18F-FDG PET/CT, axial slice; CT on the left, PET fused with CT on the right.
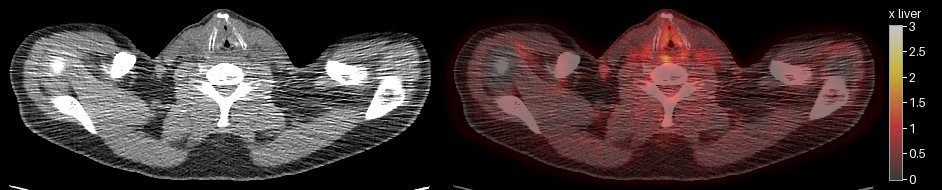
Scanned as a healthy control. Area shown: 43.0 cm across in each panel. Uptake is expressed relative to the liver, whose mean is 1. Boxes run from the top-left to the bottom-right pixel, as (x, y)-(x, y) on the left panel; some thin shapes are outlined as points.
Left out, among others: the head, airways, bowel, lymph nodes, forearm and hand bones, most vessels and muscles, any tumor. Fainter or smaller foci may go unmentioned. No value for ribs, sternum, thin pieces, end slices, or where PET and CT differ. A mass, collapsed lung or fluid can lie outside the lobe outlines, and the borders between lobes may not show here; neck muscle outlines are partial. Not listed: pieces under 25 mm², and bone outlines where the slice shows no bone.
Level of the lower cervical spine.
Left paraspinal muscles (part), (232, 101)-(257, 134), about 0.5 x liver. Right paraspinal muscles (part), (188, 99)-(215, 131), about 0.5 x liver. The left clavicle is at (325, 60)-(369, 85), about 0.4 x liver. Right clavicle (108, 52)-(135, 78): about 0.4 x liver. Right humerus, (46, 52)-(70, 79), about 0.1 x liver. The left scapula is at (365, 60)-(403, 118), about 0.3 x liver. Right scapula, outline (50, 79) (63, 79) (59, 90) (81, 105) (93, 124) (94, 133) (78, 119) (54, 106) and (82, 59)-(110, 79), about 0.3 x liver. Cervical vertebrae (parts of two levels) at (201, 64)-(241, 77) and (207, 73)-(221, 83) and (228, 73)-(243, 83) and outline (193, 81) (211, 84) (221, 96) (231, 95) (244, 82) (255, 81) (258, 84) (232, 102) (227, 110) (227, 124) (219, 126) (221, 107) (211, 95) (196, 89).